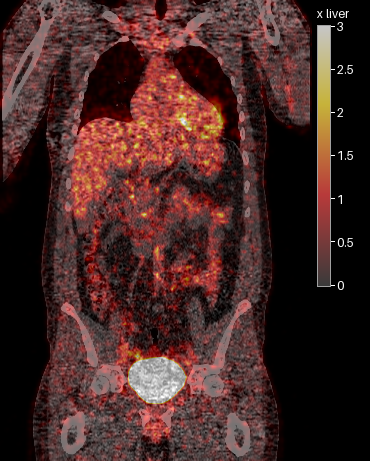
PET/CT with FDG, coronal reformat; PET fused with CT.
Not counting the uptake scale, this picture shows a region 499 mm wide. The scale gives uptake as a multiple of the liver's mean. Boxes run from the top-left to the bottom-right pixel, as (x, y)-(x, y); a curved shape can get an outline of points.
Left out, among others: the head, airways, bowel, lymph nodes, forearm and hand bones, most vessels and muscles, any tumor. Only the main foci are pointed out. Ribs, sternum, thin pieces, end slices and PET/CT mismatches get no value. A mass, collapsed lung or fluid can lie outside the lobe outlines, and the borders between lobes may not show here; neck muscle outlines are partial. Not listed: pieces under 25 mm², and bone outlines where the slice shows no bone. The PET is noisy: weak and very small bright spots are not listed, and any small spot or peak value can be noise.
The plane lies in the middle of the trunk.
Anatomy and uptake:
Urinary bladder: (135, 381)-(177, 399); peak above 3 times the liver's mean, the top of the scale
Gallbladder: (113, 180)-(125, 189)
Liver: outline (93, 121) (116, 121) (126, 126) (137, 126) (153, 133) (163, 142) (187, 149) (199, 149) (214, 145) (221, 146) (225, 161) (221, 163) (207, 156) (182, 156) (175, 159) (163, 172) (156, 175) (142, 175) (138, 168) (145, 157) (143, 154) (136, 157) (132, 160) (131, 169) (125, 175) (116, 177) (111, 191) (97, 209) (84, 232) (79, 235) (70, 198) (71, 168) (75, 156) (77, 136) (83, 127); here 1.0 times the whole liver's mean
Right lower lobe: (77, 121)-(89, 131)
Right middle lobe: (80, 89)-(134, 122); mean uptake 0.3 times the liver's
Left upper lobe: (173, 48)-(239, 145); mean uptake 0.3 times the liver's
Right upper lobe: (87, 44)-(142, 91); mean uptake 0.2 times the liver's
Pancreas: (124, 187)-(153, 229) and (166, 186)-(191, 205); mean uptake 0.6 times the liver's
Stomach: (180, 157)-(219, 183); mean uptake 0.6 times the liver's
Left thyroid lobe: (160, 6)-(174, 24)
Right thyroid lobe: (147, 7)-(159, 25)
Myocardium: outline (181, 91) (196, 92) (212, 102) (222, 123) (219, 134) (212, 139) (201, 142) (179, 137) (171, 120) (169, 107) (175, 100) (176, 95); mean uptake 1.2 times the liver's
Right atrium: (129, 83)-(161, 129); mean uptake 1.0 times the liver's
Left ventricle: (179, 98)-(215, 137); mean uptake 1.3 times the liver's
Right ventricle: (159, 104)-(178, 137); mean uptake 0.9 times the liver's
Aorta: (145, 57)-(168, 101) and (152, 244)-(164, 283); mean uptake 0.9 times the liver's
Left external iliac artery: (186, 347)-(192, 353)
Right common iliac artery: (154, 285)-(157, 295)
Right external iliac artery: (119, 345)-(123, 352)
Left external iliac or femoral vein: (186, 354)-(192, 366)
Right external iliac vein: (119, 353)-(126, 365)
Portal and splenic vein: (132, 157)-(141, 167)
Main pulmonary artery: (166, 70)-(182, 93); mean uptake 1.1 times the liver's
Left gluteus medius: (233, 315)-(258, 381); mean uptake 0.2 times the liver's
Right gluteus medius: (49, 325)-(70, 393); mean uptake 0.3 times the liver's
Left gluteus minimus: (227, 325)-(240, 365) and (233, 369)-(243, 384); mean uptake 0.2 times the liver's
Right gluteus minimus: (68, 318)-(83, 365); mean uptake 0.3 times the liver's
Left iliopsoas: (188, 300)-(235, 360); mean uptake 0.2 times the liver's
Right iliopsoas: (80, 315)-(119, 363); mean uptake 0.2 times the liver's
Left ilium and acetabulum: outline (244, 299) (248, 300) (250, 305) (246, 311) (235, 319) (234, 324) (231, 326) (221, 368) (219, 371) (213, 371) (208, 374) (203, 387) (199, 388) (198, 393) (192, 393) (186, 387) (192, 367) (194, 364) (212, 364) (214, 362) (219, 342) (232, 321) (239, 301); mean uptake 0.5 times the liver's
Left pubic bone: (161, 408)-(172, 428); mean uptake 0.5 times the liver's
Right ilium, acetabulum and superior pubic ramus: (96, 364)-(126, 391); mean uptake 0.5 times the liver's
Right ilium: outline (65, 301) (73, 307) (76, 317) (79, 318) (89, 335) (95, 350) (95, 366) (91, 365) (87, 359) (87, 351) (82, 340) (80, 325) (77, 324) (75, 318) (62, 311) (61, 306); mean uptake 0.5 times the liver's
Right pubic bone: (139, 408)-(149, 426)
Left clavicle: outline (203, 12) (206, 13) (204, 21) (182, 38) (180, 46) (175, 46) (172, 41) (174, 35) (184, 31) (188, 22); mean uptake 0.1 times the liver's
Right clavicle: (103, 10)-(118, 22); mean uptake 0.2 times the liver's
Left femur: (225, 413)-(249, 456) and (202, 375)-(223, 396); mean uptake 0.2 times the liver's
Right femur: (60, 411)-(84, 454) and (90, 375)-(108, 394); mean uptake 0.2 times the liver's
Left humerus: (256, 0)-(279, 46); mean uptake 0.2 times the liver's
Right humerus: outline (42, 0) (59, 0) (60, 9) (45, 32) (42, 46) (33, 68) (2, 119) (2, 98) (19, 60) (40, 27) (41, 18) (38, 6); mean uptake 0.2 times the liver's
Right ribs: (115, 37)-(128, 43) and (94, 54)-(97, 59) and (84, 72)-(87, 79) and (79, 91)-(82, 100) and (74, 110)-(79, 118) and (72, 124)-(76, 134) and (68, 148)-(73, 159) and (65, 179)-(69, 188) and (65, 202)-(69, 210)
Left ribs: (190, 38)-(203, 46) and (218, 57)-(220, 63) and (230, 78)-(234, 85) and (237, 94)-(241, 101) and (239, 111)-(243, 120) and (240, 127)-(243, 138) and (243, 151)-(248, 163) and (244, 181)-(248, 191) and (244, 208)-(248, 216)
On PET there is increased uptake at (128, 354)-(185, 403), in or next to the urinary bladder (peak above 3 times the liver's mean, the top of the scale). The bladder's area of uptake on PET is larger than its outline on the CT.